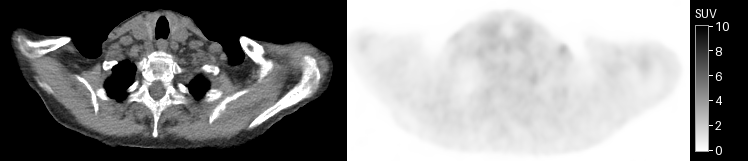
FDG PET/CT, axial slice; CT on the left, PET in inverted gray scale on the right.
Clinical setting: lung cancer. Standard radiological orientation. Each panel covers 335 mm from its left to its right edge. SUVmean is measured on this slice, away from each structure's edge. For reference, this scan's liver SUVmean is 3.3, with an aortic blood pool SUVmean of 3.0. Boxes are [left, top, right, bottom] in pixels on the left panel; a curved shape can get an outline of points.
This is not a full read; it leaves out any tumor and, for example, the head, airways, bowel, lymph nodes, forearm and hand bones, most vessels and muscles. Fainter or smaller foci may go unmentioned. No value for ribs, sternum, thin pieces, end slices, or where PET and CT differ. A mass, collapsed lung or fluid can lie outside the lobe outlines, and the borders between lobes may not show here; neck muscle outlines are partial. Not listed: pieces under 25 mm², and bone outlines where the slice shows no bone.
Lower neck and top of the chest.
Structures:
- Left upper lobe: [189, 78, 207, 97]
- Right upper lobe: [105, 61, 134, 98]
- Left thyroid lobe: [171, 24, 177, 36]
- Right thyroid lobe: [146, 23, 153, 38]
- Left deep back muscles: [162, 105, 184, 127]; SUVmean about 1.5
- Right deep back muscles: [127, 103, 151, 126]; SUVmean about 1.5
- Left clavicle: [240, 37, 267, 65]; SUVmean about 0.8
- Right clavicle: [24, 38, 67, 53]
- Left scapula: outline 306,56 314,60 318,72 310,91 254,124 260,115 299,83 301,72 297,65 and [260, 58, 277, 76] and [212, 95, 236, 119]; SUVmean about 0.8
- Right scapula: [83, 80, 96, 106]
- Vertebrae (parts of three levels): [149, 51, 170, 57] and [142, 59, 173, 81] and outline 142,86 154,101 159,101 168,87 189,101 165,105 157,118 155,135 151,108 142,100 126,101; SUVmean about 1.8
- Right ribs: [103, 61, 117, 69] and [131, 81, 139, 89] and [98, 90, 110, 99]
- Left ribs: [201, 65, 218, 74] and [177, 84, 184, 91] and [203, 90, 219, 101]